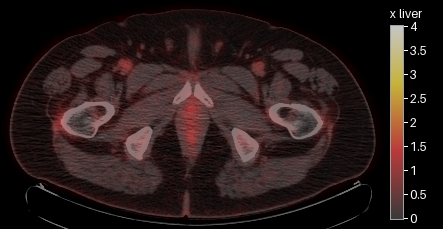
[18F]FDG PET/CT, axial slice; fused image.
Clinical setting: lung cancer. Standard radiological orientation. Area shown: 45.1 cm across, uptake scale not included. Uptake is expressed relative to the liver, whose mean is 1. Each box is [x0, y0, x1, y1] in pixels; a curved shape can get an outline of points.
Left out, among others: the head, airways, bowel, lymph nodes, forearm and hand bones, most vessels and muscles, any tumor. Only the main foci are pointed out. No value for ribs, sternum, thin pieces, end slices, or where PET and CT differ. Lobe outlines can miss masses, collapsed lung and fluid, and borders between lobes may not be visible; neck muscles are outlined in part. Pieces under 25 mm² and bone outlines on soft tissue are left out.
Pelvis.
| Structure | Location | Uptake |
|---|---|---|
| left gluteus maximus | [219, 143, 324, 196] | about 0.2 x liver |
| right gluteus maximus | [57, 140, 160, 192] | about 0.2 x liver |
| left iliopsoas muscle | [272, 74, 290, 97] | about 0.3 x liver |
| right iliopsoas muscle | [95, 74, 113, 95] | about 0.3 x liver |
| left ischium | [232, 128, 257, 161] | about 0.4 x liver |
| left body of the pubic bone | [194, 83, 212, 107] | - |
| right ischium | [126, 126, 151, 159] | about 0.5 x liver |
| right body of the pubic bone | [173, 82, 190, 103] | - |
| left femur | [269, 102, 322, 138] | about 0.2 x liver |
| right femur | [61, 101, 115, 137] | about 0.2 x liver |